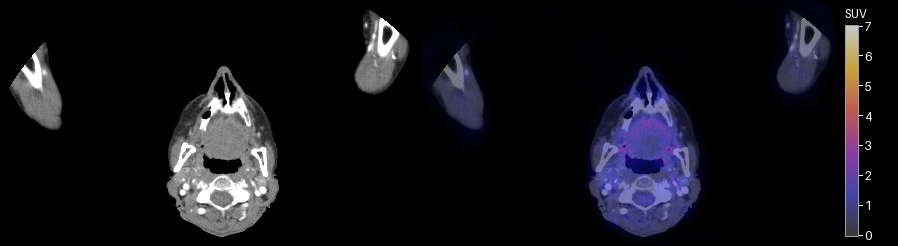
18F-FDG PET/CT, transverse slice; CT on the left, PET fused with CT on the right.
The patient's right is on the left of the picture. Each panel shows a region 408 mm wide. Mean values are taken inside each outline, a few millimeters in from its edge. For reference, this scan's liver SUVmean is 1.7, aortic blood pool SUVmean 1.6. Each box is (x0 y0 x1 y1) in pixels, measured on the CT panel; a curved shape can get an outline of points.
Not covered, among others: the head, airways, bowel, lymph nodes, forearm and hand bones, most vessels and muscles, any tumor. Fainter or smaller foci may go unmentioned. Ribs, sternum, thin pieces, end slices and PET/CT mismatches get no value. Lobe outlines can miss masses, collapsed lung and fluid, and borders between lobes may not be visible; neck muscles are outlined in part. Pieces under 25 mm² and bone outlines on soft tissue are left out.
Level of the middle cervical spine.
The left humerus is at (377 20 397 58), mean SUV 0.3. Right humerus, (23 57 42 89), mean SUV 0.2. Cervical vertebrae (parts of two levels): (208 176 248 204) and (197 182 207 187) and (197 191 208 199) and (199 197 208 202).